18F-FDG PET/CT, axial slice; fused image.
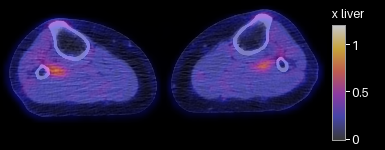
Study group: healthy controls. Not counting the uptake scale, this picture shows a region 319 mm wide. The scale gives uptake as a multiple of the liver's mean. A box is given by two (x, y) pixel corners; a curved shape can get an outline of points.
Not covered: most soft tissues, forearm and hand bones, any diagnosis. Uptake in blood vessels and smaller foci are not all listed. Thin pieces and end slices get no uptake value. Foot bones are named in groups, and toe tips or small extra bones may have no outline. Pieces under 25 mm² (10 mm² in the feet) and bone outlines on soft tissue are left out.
Lower legs.
On this slice:
- Left fibula: (276, 57)-(288, 71)
- Right fibula: (35, 65)-(49, 79)
- Left tibia: (233, 13)-(271, 55); mean uptake 0.2 times the liver's
- Right tibia: (49, 20)-(89, 61); mean uptake 0.1 times the liver's